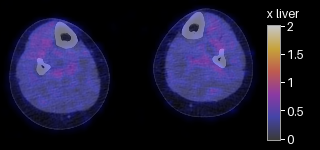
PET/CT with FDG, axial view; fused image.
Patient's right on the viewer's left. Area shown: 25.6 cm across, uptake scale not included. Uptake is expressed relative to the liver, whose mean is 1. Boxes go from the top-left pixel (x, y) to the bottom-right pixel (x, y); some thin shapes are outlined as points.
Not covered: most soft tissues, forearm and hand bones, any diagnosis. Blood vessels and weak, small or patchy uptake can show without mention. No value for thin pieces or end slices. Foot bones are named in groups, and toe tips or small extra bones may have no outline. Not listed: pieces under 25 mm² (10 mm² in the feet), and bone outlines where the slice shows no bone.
Lower legs.
Left fibula: (213, 49) to (225, 67). Right fibula at (36, 58) to (49, 74). Left tibia (182, 12) to (204, 39): mean uptake 0.1 times the liver's. Right tibia, (54, 22) to (77, 48), mean uptake 0.1 times the liver's.